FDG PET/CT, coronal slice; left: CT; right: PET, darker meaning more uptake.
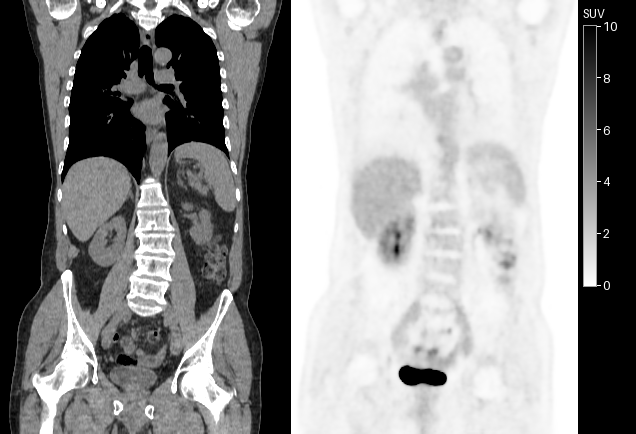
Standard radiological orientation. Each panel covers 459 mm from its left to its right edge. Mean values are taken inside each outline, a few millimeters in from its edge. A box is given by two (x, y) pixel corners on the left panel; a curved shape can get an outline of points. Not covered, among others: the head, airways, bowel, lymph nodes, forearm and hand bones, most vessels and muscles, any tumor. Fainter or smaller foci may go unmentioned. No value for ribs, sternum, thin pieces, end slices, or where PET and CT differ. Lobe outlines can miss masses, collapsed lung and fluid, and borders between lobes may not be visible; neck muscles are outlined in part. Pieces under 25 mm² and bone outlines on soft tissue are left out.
The plane lies in the middle of the trunk.
| Structure | Location | Uptake |
|---|---|---|
| left adrenal gland | (177, 172)-(184, 187) | - |
| right adrenal gland | (126, 190)-(132, 199) | - |
| urinary bladder | (110, 367)-(155, 386) | peak above SUV 10, the top of the scale |
| left kidney | (190, 209)-(211, 245) and (182, 204)-(191, 208) | - |
| right kidney | (88, 216)-(125, 266) | SUVmean 3.9 |
| liver | (62, 156)-(129, 241) | SUVmean 2.6 |
| left lower lobe | (163, 86)-(228, 155) | SUVmean 0.6 |
| right lower lobe | (62, 102)-(145, 180) | SUVmean 0.7 |
| right middle lobe | (69, 81)-(121, 115) | SUVmean 0.5 |
| left upper lobe | (156, 16)-(219, 92) | SUVmean 0.4 |
| right upper lobe | (73, 12)-(138, 87) | SUVmean 0.4 |
| pancreas | (189, 176)-(207, 194) | SUVmean 1.5 |
| spleen | (175, 142)-(235, 210) | SUVmean 2.0 |
| left atrium | (133, 100)-(159, 122) | SUVmean 2.1 |
| aorta | (149, 134)-(167, 178) and (154, 49)-(171, 62) | SUVmean 2.3 |
| right iliac artery | (102, 320)-(112, 335) | - |
| left iliac vein | (164, 306)-(180, 354) | SUVmean 2.5 |
| right iliac vein | outline (121, 302) (125, 302) (127, 310) (112, 330) (109, 345) (104, 349) (101, 343) (102, 337) (112, 326) (113, 315) | SUVmean 2.2 |
| portal and splenic vein | (187, 172)-(191, 176) | - |
| pulmonary artery | (124, 79)-(143, 92) and (157, 72)-(180, 89) | SUVmean 2.1 |
| left gluteus medius | (222, 304)-(248, 379) | SUVmean 0.7 |
| right gluteus medius | (24, 281)-(61, 373) | SUVmean 0.7 |
| left gluteus minimus | (212, 329)-(230, 382) | SUVmean 0.9 |
| right gluteus minimus | outline (62, 306) (67, 316) (67, 331) (64, 342) (58, 354) (40, 370) (40, 365) (43, 363) (44, 358) (48, 356) (58, 335) (60, 326) (59, 313) | SUVmean 0.8 |
| left iliopsoas | outline (176, 232) (179, 235) (182, 254) (192, 283) (194, 321) (196, 322) (199, 319) (214, 300) (218, 302) (217, 312) (213, 321) (203, 335) (189, 347) (183, 342) (170, 298) (173, 277) (172, 264) (176, 256) (173, 239) and (208, 415)-(211, 421) | SUVmean 0.5 |
| left psoas | (172, 218)-(174, 224) | - |
| right iliopsoas | outline (131, 223) (134, 249) (125, 291) (117, 308) (106, 318) (95, 338) (89, 340) (74, 314) (73, 299) (78, 302) (82, 309) (89, 313) (93, 313) (96, 310) (108, 272) (124, 247) and (58, 399)-(63, 408) | SUVmean 0.5 |
| left ilium and acetabulum | outline (224, 290) (228, 290) (231, 299) (212, 337) (210, 346) (212, 372) (208, 375) (200, 372) (190, 373) (184, 379) (176, 381) (176, 389) (172, 393) (172, 381) (182, 358) (186, 351) (211, 326) (218, 312) (221, 295) | SUVmean 0.9 |
| left inferior pubic (ischiopubic) ramus | (144, 404)-(153, 419) | SUVmean 0.7 |
| right ilium and acetabulum | outline (64, 271) (70, 271) (71, 274) (70, 301) (73, 314) (91, 344) (96, 360) (95, 373) (97, 380) (94, 384) (92, 380) (93, 373) (90, 370) (74, 361) (64, 361) (62, 357) (68, 331) (68, 315) (61, 278) | SUVmean 0.8 |
| right inferior pubic (ischiopubic) ramus | (113, 401)-(121, 414) | - |
| sacrum | (128, 300)-(160, 315) | SUVmean 1.2 |
| left clavicle | (198, 0)-(207, 8) | - |
| right clavicle | (96, 0)-(104, 8) | - |
| left femur | (181, 371)-(231, 422) | SUVmean 0.4 |
| right femur | (33, 358)-(87, 433) | SUVmean 0.5 |
| left humerus | (226, 0)-(259, 27) | SUVmean 0.2 |
| right humerus | (46, 0)-(75, 18) | SUVmean 0.2 |
| left scapula | (229, 21)-(241, 31) and (208, 0)-(217, 8) | - |
| vertebrae (parts of 9 levels) | (155, 0)-(165, 1) and (126, 0)-(174, 17) and (139, 18)-(156, 29) and (147, 179)-(152, 182) and (138, 184)-(165, 206) and (135, 209)-(172, 231) and (135, 234)-(173, 254) and (133, 255)-(171, 280) and (127, 276)-(167, 303) | SUVmean 1.6 |
| right ribs | (110, 0)-(123, 11) and (132, 12)-(136, 17) and (84, 26)-(95, 38) and (74, 51)-(79, 59) and (69, 67)-(73, 75) and (66, 83)-(72, 90) and (64, 97)-(68, 106) and (65, 116)-(69, 127) and (63, 137)-(67, 150) and (58, 162)-(62, 173) and (57, 190)-(60, 199) and (63, 225)-(65, 233) | - |
| left ribs | (173, 0)-(189, 15) and (160, 16)-(162, 20) and (204, 30)-(215, 38) and (217, 53)-(223, 60) and (220, 70)-(224, 78) and (221, 84)-(226, 92) and (222, 100)-(227, 108) and (223, 118)-(228, 129) and (225, 137)-(229, 150) and (231, 162)-(235, 173) and (236, 190)-(238, 199) and (235, 225)-(237, 231) | - |
Increased uptake in or close to the left kidney lies at (196, 230)-(199, 236); peak SUV 4.6 in this picture. Increased uptake in or close to the right kidney lies at (89, 221)-(112, 259) and (115, 220)-(120, 229); brightest of these: peak above SUV 10, the top of the scale.
Further areas of uptake in the abdomen or pelvis: (137, 350)-(145, 356), (211, 262)-(219, 268) and (125, 348)-(128, 350); brightest of these: peak SUV 5.3 in this picture.